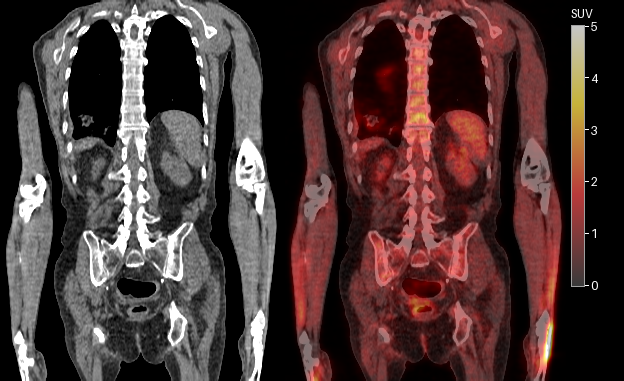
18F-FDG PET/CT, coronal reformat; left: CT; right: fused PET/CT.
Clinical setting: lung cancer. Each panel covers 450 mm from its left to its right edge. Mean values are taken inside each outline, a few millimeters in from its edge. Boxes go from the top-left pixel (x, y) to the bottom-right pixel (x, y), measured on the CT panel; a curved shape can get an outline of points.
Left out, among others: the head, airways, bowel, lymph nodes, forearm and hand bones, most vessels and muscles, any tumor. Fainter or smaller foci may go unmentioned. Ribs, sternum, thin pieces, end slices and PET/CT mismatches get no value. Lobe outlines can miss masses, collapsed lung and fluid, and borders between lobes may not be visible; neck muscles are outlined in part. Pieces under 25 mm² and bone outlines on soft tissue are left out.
The plane lies in the back part of the trunk.
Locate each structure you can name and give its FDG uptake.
Left kidney (161, 154) to (191, 185): SUVmean 1.6, similar to the liver. Right kidney: (95, 158) to (103, 166). Liver (76, 139) to (96, 149): SUVmean 1.4. Left lower lobe (144, 17) to (202, 125): SUVmean 0.3, well below the liver. Right lower lobe (69, 23) to (120, 145): SUVmean 0.4, well below the liver. Spleen, (161, 111) to (200, 166), SUVmean 1.8, above the liver. Left deep back muscles, (138, 0) to (154, 16), SUVmean 0.8. Right deep back muscles, (114, 0) to (131, 18) and (108, 220) to (111, 224), SUVmean 0.6. The left gluteus maximus is at (196, 280) to (219, 365), SUVmean 0.7. Right gluteus maximus, (62, 270) to (91, 369), SUVmean 0.8. Left gluteus medius, (183, 231) to (205, 292), SUVmean 0.9. Right gluteus medius, (76, 236) to (89, 290), SUVmean 0.9. The left ilium is at (165, 221) to (192, 279), SUVmean 1.5. Left hip bone (168, 302) to (186, 344): SUVmean 1.0. Right ilium, (84, 231) to (106, 286), SUVmean 1.6. The right ischium is at (94, 328) to (103, 341). The sacrum is at (140, 236) to (168, 275) and (101, 240) to (125, 277) and (125, 250) to (143, 266), SUVmean 1.3. The left humerus is at (235, 137) to (264, 185), SUVmean 0.4. Right humerus (20, 175) to (45, 204): SUVmean 0.3. Left scapula, outline (189, 6) (197, 11) (207, 26) (212, 26) (214, 28) (214, 35) (209, 38) (206, 37) (204, 24) (196, 13) (189, 8) and (177, 0) to (187, 7), SUVmean 1.4. Right scapula: outline (76, 21) (78, 21) (77, 25) (73, 29) (67, 30) (63, 39) (64, 48) (58, 63) (55, 63) (54, 51) (55, 49) (61, 48) (63, 36) (67, 28) (70, 24) (75, 23). Vertebrae (parts of 14 levels), (132, 6) to (136, 14) and (123, 11) to (153, 25) and (115, 13) to (120, 18) and (123, 24) to (144, 44) and (123, 45) to (144, 61) and (123, 62) to (142, 78) and (123, 77) to (143, 91) and (121, 94) to (144, 108) and (119, 109) to (148, 127) and (121, 128) to (146, 145) and (137, 146) to (144, 160) and (121, 148) to (126, 160) and (108, 163) to (130, 181) and (137, 167) to (146, 179) and (116, 184) to (131, 211) and (137, 184) to (150, 202) and (118, 206) to (131, 230) and (135, 206) to (159, 224) and (137, 223) to (161, 241) and (114, 225) to (129, 243), SUVmean 2.1. Right ribs: (112, 23) to (119, 31) and (77, 26) to (89, 37) and (120, 39) to (123, 48) and (69, 47) to (76, 57) and (65, 68) to (70, 80) and (63, 92) to (67, 108) and (63, 122) to (66, 132) and (68, 143) to (71, 151) and (73, 175) to (75, 181). Left ribs: (154, 11) to (167, 18) and (175, 17) to (190, 25) and (144, 26) to (150, 35) and (191, 38) to (197, 46) and (144, 43) to (145, 48) and (196, 56) to (201, 67) and (144, 58) to (146, 63) and (199, 75) to (204, 89) and (202, 103) to (206, 123) and (203, 133) to (207, 145) and (202, 165) to (204, 177).
Focal uptake in or next to an elbow, forearm or hand, at (260, 327) to (266, 359): peak above SUV 5, the top of the scale.